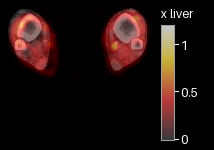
[18F]FDG PET/CT, transverse slice; fused image.
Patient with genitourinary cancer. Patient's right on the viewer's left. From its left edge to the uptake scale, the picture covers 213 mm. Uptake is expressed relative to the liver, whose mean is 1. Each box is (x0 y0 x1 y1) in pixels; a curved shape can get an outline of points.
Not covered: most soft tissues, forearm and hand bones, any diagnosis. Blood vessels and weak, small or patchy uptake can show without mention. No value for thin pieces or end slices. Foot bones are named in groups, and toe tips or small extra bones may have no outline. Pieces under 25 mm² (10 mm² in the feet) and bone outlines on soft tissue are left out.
Lower legs.
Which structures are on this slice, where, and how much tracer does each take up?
Left fibula, (131 38 142 49), mean uptake 0.2 times the liver's. The right fibula is at (15 39 25 50), mean uptake 0.5 times the liver's. The left tibia is at (113 13 139 43), mean uptake 0.1 times the liver's. Right tibia, (17 14 41 41), mean uptake 0.2 times the liver's.